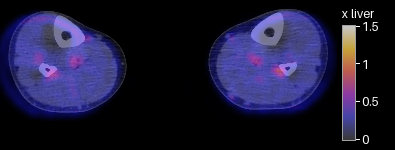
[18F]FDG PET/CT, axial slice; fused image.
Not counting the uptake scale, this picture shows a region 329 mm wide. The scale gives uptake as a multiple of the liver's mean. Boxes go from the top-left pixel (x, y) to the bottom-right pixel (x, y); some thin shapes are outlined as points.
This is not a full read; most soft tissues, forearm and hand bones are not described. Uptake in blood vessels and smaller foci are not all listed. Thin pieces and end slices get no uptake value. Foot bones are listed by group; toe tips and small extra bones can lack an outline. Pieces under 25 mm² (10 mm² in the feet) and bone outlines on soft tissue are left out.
The slice passes through the lower legs.
Anatomy and uptake:
- Left fibula: (280, 62) to (296, 75)
- Right fibula: (39, 63) to (55, 76)
- Left tibia: (251, 13) to (283, 45); mean uptake 0.2 times the liver's
- Right tibia: (53, 15) to (84, 47); mean uptake 0.2 times the liver's